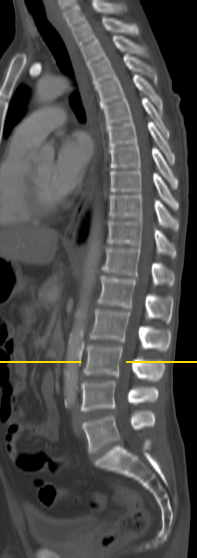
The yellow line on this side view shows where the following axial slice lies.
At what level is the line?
The slice is at L3.
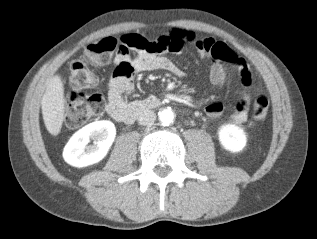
CT, axial slice, soft-tissue window.
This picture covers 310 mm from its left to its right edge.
Body composition at L3:
Visceral fat: 98 cm², mean density -77 HU
Skeletal muscle: 114 cm², mean density 37 HU
Subcutaneous fat: 104 cm²